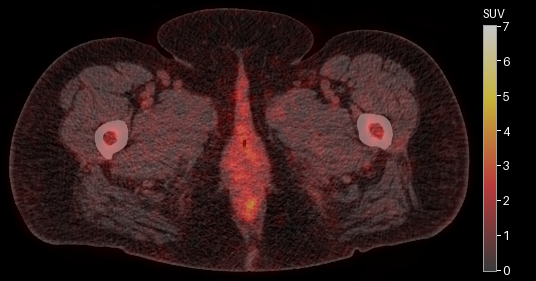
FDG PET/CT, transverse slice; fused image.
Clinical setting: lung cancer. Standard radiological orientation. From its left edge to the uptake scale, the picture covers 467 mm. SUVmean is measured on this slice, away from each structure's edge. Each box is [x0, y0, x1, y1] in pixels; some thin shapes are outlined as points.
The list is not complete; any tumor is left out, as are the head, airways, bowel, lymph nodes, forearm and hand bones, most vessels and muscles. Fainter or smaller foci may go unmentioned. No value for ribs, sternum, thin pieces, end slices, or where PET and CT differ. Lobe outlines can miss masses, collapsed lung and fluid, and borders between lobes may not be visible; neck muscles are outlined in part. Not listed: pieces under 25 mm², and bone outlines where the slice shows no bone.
Level of the upper thighs, below the pelvic bones.
Left gluteus maximus [352, 165, 405, 229]: SUVmean 0.5. Right gluteus maximus [79, 176, 171, 238]: SUVmean 0.4. The left femur is at [357, 113, 392, 148], SUVmean 1.5. The right femur is at [95, 120, 127, 158], SUVmean 1.4.